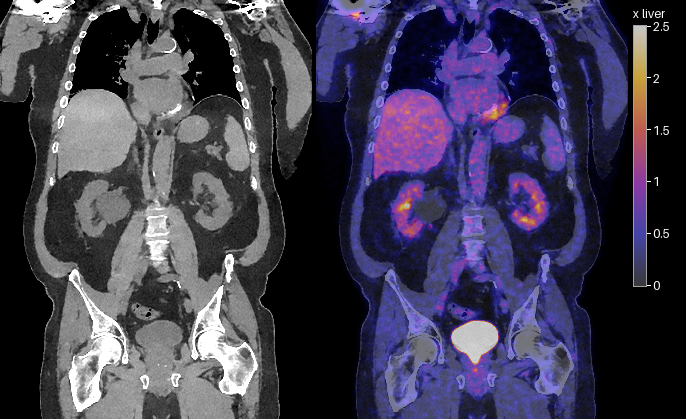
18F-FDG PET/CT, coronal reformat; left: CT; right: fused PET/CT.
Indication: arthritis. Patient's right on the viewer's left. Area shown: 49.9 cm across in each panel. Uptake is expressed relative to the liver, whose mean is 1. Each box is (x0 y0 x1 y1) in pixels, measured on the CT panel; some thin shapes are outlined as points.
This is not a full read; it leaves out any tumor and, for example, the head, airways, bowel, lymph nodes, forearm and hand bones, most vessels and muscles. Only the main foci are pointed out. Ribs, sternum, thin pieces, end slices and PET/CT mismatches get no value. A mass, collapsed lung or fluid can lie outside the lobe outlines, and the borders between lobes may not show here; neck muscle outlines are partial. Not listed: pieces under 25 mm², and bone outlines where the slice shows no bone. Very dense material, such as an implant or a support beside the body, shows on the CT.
The plane lies in the middle of the trunk.
| Structure | Location | Uptake |
|---|---|---|
| right adrenal gland | (132 145 139 164) and (130 164 132 167) | - |
| urinary bladder | (135 320 181 345) | peak above 2.5 times the liver's mean, the top of the scale |
| left kidney | (193 171 231 229) | mean uptake 1.1 times the liver's |
| right kidney | (75 179 107 234) | mean uptake 1.1 times the liver's |
| liver | (57 89 137 177) | mean uptake on this slice 1.0 times the whole liver's mean |
| left lower lobe | (194 71 240 103) | mean uptake 0.1 times the liver's |
| right lower lobe | outline 77,78 89,78 97,83 109,85 122,91 125,95 122,97 111,89 87,87 86,85 84,86 85,88 77,88 70,92 73,81 | - |
| right middle lobe | (73 65 126 92) | mean uptake 0.2 times the liver's |
| left upper lobe | (173 8 232 95) | mean uptake 0.2 times the liver's |
| right upper lobe | (76 6 145 69) | mean uptake 0.2 times the liver's |
| pancreas | (208 146 220 158) | mean uptake 0.6 times the liver's |
| spleen | (224 115 249 170) | mean uptake 0.6 times the liver's |
| stomach | (178 115 209 140) | mean uptake 0.7 times the liver's |
| myocardium | (171 101 187 119) | peak uptake 2.2 times the liver's mean |
| left atrium | (135 78 181 113) | mean uptake 0.8 times the liver's |
| right atrium | (131 101 146 114) | mean uptake 0.7 times the liver's |
| left ventricle | (171 103 180 113) | - |
| aorta | (152 135 170 189) and (154 38 174 50) | mean uptake 0.7 times the liver's |
| left iliac artery | (166 274 184 289) | - |
| right iliac artery | outline 130,286 133,287 128,299 126,300 123,307 118,309 120,301 124,297 124,294 127,292 and (135 279 139 282) | - |
| left iliac vein | (157 264 168 275) and (183 298 191 312) | mean uptake 0.6 times the liver's |
| right iliac vein | (135 259 146 278) and (119 303 126 314) | mean uptake 0.8 times the liver's |
| inferior vena cava | (133 110 150 124) | - |
| portal and splenic vein | (206 144 212 149) | - |
| pulmonary artery | (136 53 180 74) | mean uptake 0.7 times the liver's |
| left gluteus medius | (228 273 254 338) | mean uptake 0.3 times the liver's |
| right gluteus medius | (58 286 76 357) | mean uptake 0.4 times the liver's |
| left gluteus minimus | (220 294 236 340) | mean uptake 0.3 times the liver's |
| right gluteus minimus | (75 290 89 349) | mean uptake 0.4 times the liver's |
| left iliopsoas | outline 175,210 181,215 189,230 194,246 196,277 205,281 214,273 223,271 223,278 212,297 199,309 193,307 190,295 183,289 180,276 174,267 174,253 171,247 172,230 169,219 | mean uptake 0.3 times the liver's |
| right iliopsoas | outline 134,215 138,215 140,219 140,250 128,288 121,295 114,315 110,317 88,297 83,284 90,286 99,293 105,293 108,290 117,246 | mean uptake 0.3 times the liver's |
| left ilium and acetabulum | outline 229,250 234,260 229,274 230,279 223,284 223,289 221,290 218,311 223,333 208,332 204,335 198,344 198,348 203,355 199,354 196,358 193,358 192,341 197,314 224,280 226,272 224,259 | mean uptake 0.3 times the liver's |
| left inferior pubic (ischiopubic) ramus | (169 371 179 385) | - |
| right ilium and acetabulum | outline 72,269 76,269 81,287 88,297 103,313 116,321 125,336 127,359 125,363 121,362 122,353 119,352 111,339 91,338 93,319 79,290 68,278 | mean uptake 0.4 times the liver's |
| right inferior pubic (ischiopubic) ramus | (140 374 148 388) | - |
| left femur | (198 330 256 394) | mean uptake 0.2 times the liver's |
| right femur | (68 336 120 410) | mean uptake 0.2 times the liver's |
| left humerus | (258 0 270 7) | - |
| right humerus | (23 0 46 13) | - |
| left scapula | (239 1 265 20) and (231 0 235 2) | mean uptake 0.2 times the liver's |
| right scapula | (44 0 62 20) | mean uptake 0.5 times the liver's |
| vertebrae (parts of four levels) | (154 0 160 5) and (147 200 163 208) and (145 215 167 234) and (147 239 167 258) | mean uptake 0.7 times the liver's |
| right ribs | (107 5 118 10) and (88 15 96 19) and (80 31 85 37) and (73 46 79 53) and (69 64 74 70) and (65 81 71 89) and (60 96 67 107) and (58 116 62 128) and (52 143 57 152) and (49 178 51 184) | - |
| left ribs | (193 10 205 14) and (213 19 221 24) and (224 34 231 40) and (230 49 235 55) and (232 65 238 72) and (236 81 242 90) and (242 99 248 108) and (244 118 249 128) and (249 143 254 152) and (251 178 255 188) | - |
Increased uptake in or close to the urinary bladder lies at (135 321 181 363); peak above 2.5 times the liver's mean, the top of the scale. On PET there is increased uptake at (84 203 93 208), in or next to the right kidney (peak above 2.5 times the liver's mean, the top of the scale). The bladder's uptake reaches beyond its CT outline.
There is a focus of increased uptake in or next to an arm or hand (peak uptake 1.8 times the liver's mean), at (36 14 42 17).